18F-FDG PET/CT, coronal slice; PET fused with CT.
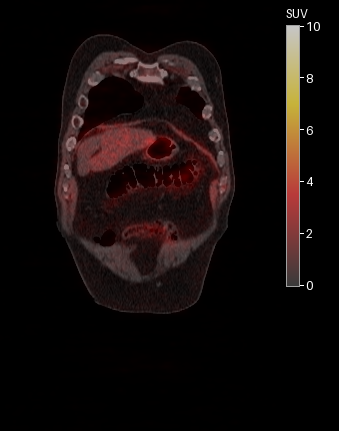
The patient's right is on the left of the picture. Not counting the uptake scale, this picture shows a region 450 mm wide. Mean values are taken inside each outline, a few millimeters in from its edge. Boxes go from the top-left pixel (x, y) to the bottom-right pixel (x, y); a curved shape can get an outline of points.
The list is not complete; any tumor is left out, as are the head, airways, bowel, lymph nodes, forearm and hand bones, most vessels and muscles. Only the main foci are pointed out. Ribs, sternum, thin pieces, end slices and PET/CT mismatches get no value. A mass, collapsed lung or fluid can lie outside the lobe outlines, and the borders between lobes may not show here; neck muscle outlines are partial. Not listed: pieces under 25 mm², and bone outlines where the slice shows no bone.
The plane lies in the front part of the trunk.
| Structure | Location | Uptake |
|---|---|---|
| liver | (76, 127) to (155, 175) | SUVmean 1.7 |
| right middle lobe | (79, 88) to (142, 136) | SUVmean 0.2 |
| left upper lobe | (177, 88) to (203, 117) | SUVmean 0.3 |
| right upper lobe | (90, 79) to (130, 93) | - |
| stomach | (145, 139) to (178, 160) | SUVmean 1.2 |
| sternum | (134, 62) to (161, 81) | - |
| right ribs | (87, 73) to (97, 85) and (78, 96) to (88, 108) and (71, 116) to (82, 126) and (66, 137) to (74, 149) and (64, 165) to (67, 168) | - |
| left ribs | (189, 77) to (200, 91) and (202, 107) to (211, 119) and (209, 129) to (220, 140) and (219, 152) to (223, 158) | - |